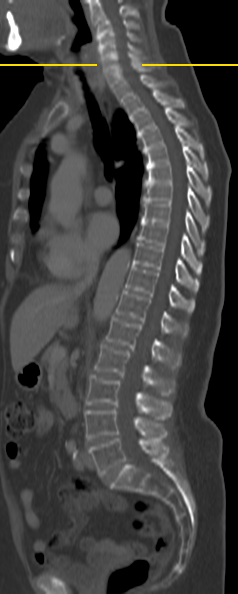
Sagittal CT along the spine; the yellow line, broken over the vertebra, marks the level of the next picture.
The slice is at C6.
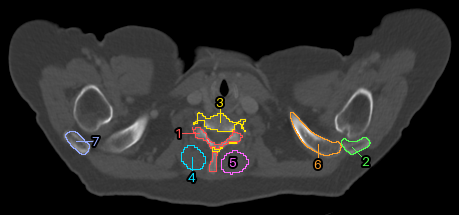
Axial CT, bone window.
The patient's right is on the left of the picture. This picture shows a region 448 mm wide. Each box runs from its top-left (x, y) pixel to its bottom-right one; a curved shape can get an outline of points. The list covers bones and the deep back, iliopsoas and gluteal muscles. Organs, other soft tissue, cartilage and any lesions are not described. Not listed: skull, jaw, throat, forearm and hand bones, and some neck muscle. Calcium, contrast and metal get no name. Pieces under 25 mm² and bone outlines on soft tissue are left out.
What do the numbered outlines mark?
1: C7
2: left scapula
3: C6
4: right paraspinal muscles (part)
5: left paraspinal muscles (part)
6: left clavicle
7: right scapula
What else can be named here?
Right clavicle: (103, 113) to (148, 151)
Left humerus: (334, 87) to (372, 140)
Right humerus: (73, 84) to (113, 132)